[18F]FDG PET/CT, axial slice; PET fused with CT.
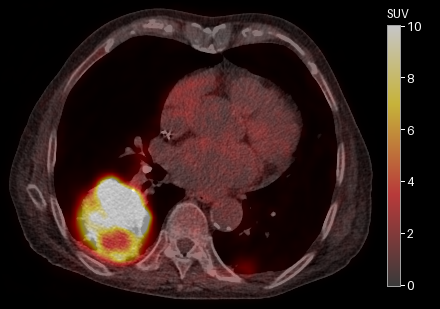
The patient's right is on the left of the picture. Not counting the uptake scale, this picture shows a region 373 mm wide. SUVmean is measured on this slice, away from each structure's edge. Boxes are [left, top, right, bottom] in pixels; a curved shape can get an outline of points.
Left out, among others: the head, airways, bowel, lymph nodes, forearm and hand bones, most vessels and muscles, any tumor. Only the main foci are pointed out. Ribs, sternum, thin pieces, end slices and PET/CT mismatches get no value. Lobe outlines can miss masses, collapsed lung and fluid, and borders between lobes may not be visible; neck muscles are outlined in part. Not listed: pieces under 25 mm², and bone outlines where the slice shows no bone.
Chest.
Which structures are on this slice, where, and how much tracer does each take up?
| Structure | Location | Uptake |
|---|---|---|
| left lower lobe | [213, 190, 327, 277] | SUVmean 0.5 |
| right lower lobe | [152, 185, 183, 229] and [151, 165, 164, 183] and [60, 201, 70, 210] | - |
| right middle lobe | outline 177,42 201,54 198,55 198,67 179,75 161,96 154,120 158,130 131,140 129,147 124,149 128,163 123,171 115,167 99,169 71,191 69,201 60,204 56,192 56,161 57,133 62,116 93,91 138,88 149,84 165,69 | SUVmean 0.3 |
| left upper lobe | outline 256,44 281,45 292,51 326,99 335,138 335,175 327,204 307,197 277,200 262,192 262,188 272,184 293,163 304,135 305,122 301,107 286,87 234,63 225,54 233,48 | SUVmean 0.3 |
| right upper lobe | [63, 36, 176, 114] and [199, 53, 221, 66] | SUVmean 0.2 |
| myocardium | [245, 99, 301, 167] | SUVmean 1.3 |
| left atrium | [170, 141, 256, 192] | SUVmean 1.3 |
| right atrium | [160, 75, 204, 129] | SUVmean 2.0 |
| left ventricle | [262, 119, 284, 149] | - |
| right ventricle | [224, 71, 278, 115] | SUVmean 1.1 |
| aorta | [190, 98, 235, 140] and [210, 198, 243, 231] | SUVmean 1.2 |
| left deep back muscles | [187, 265, 223, 289] | SUVmean 1.0 |
| right deep back muscles | [142, 264, 176, 284] | SUVmean 0.9 |
| right scapula | [27, 184, 45, 208] | - |
| sternum | [193, 29, 225, 52] | - |
| vertebrae (parts of two levels) | [165, 202, 210, 274] and [170, 256, 192, 277] | SUVmean 1.4 |
| right ribs | [65, 55, 96, 87] and [48, 135, 55, 174] and [51, 198, 66, 238] and outline 161,232 165,241 151,267 148,270 136,269 136,265 154,248 and [79, 255, 113, 275] | - |
| left ribs | outline 308,62 315,65 316,70 323,78 335,102 336,110 331,109 321,85 317,83 311,74 and [336, 144, 343, 184] and [322, 204, 335, 240] and outline 209,238 220,260 241,279 240,282 216,276 213,262 206,250 and outline 307,255 312,255 312,258 292,277 275,286 264,287 272,284 285,270 | - |
An area of increased uptake lies in the chest, right of the midline, next to a right rib, covering [72, 173, 153, 265]; peak above SUV 10, the top of the scale.